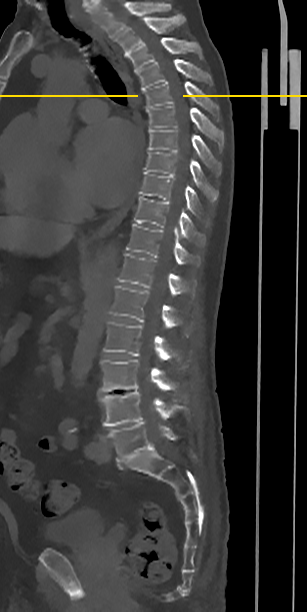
Sagittal CT along the spine; the yellow line, broken over the vertebra, marks the level of the next picture.
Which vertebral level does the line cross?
The line runs through the body of T5.
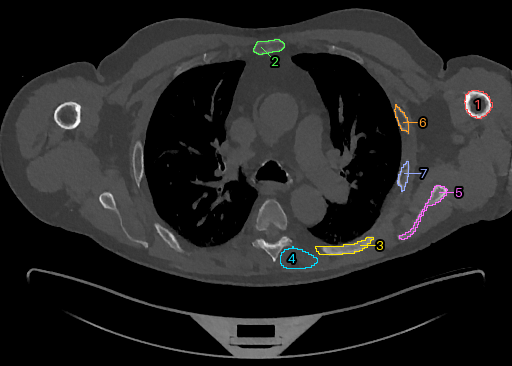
Transverse CT slice, bone window.
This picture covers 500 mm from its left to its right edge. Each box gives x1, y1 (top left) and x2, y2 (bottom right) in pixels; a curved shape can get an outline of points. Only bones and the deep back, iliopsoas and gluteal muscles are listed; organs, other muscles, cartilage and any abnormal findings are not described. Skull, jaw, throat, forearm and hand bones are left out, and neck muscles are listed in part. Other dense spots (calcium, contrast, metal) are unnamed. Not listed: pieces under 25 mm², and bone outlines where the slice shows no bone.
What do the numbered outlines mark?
1: left humerus
2: sternum
3: left 6th rib
4: left deep back muscles
5: left scapula
6: left 4th rib
7: left 5th rib
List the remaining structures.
T5 vertebra: x1=255 y1=200 x2=287 y2=230 and x1=252 y1=237 x2=291 y2=260
Left 3rd rib: x1=348 y1=52 x2=362 y2=62
Right 3rd rib: x1=175 y1=64 x2=188 y2=74
Right 4th rib: x1=132 y1=141 x2=142 y2=186
Right 5th rib: x1=155 y1=223 x2=182 y2=251
Right humerus: x1=53 y1=100 x2=80 y2=129
Right scapula: outline 103,192 111,192 126,233 132,239 146,242 146,247 139,242 132,241 121,227 120,219 115,212 107,210 101,205 100,196
Right deep back muscles: x1=229 y1=249 x2=270 y2=270